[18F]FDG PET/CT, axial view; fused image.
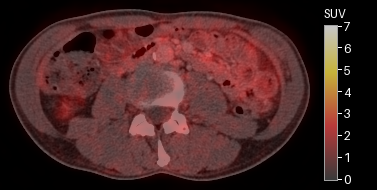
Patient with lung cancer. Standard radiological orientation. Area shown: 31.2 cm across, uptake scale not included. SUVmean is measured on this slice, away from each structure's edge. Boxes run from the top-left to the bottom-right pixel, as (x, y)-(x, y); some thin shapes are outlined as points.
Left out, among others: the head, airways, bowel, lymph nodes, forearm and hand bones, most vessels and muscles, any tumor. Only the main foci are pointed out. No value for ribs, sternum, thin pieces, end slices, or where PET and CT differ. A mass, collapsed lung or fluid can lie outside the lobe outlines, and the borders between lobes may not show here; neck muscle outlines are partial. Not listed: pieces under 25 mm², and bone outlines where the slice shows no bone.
Abdomen.
Outlined structures:
Aorta: (154, 45)-(173, 62); SUVmean about 1.7
Left deep back muscles: (170, 126)-(235, 170); SUVmean about 0.9
Right deep back muscles: (80, 130)-(153, 172); SUVmean about 0.8
Left psoas: (186, 73)-(225, 117); SUVmean about 0.8
Right psoas: (93, 77)-(126, 118); SUVmean about 0.8
Vertebrae (parts of two levels): outline (170, 73) (176, 74) (182, 82) (182, 96) (176, 110) (184, 116) (189, 130) (187, 133) (179, 132) (179, 122) (171, 118) (176, 109) (173, 105) (151, 104) (173, 90) and (130, 114)-(144, 135) and (163, 120)-(178, 132) and (136, 122)-(153, 135) and (157, 142)-(169, 166); SUVmean about 1.2